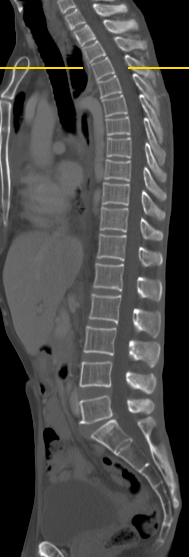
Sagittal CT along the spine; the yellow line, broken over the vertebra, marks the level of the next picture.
The line crosses the T4 vertebral body.
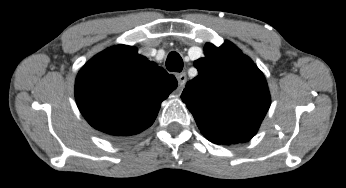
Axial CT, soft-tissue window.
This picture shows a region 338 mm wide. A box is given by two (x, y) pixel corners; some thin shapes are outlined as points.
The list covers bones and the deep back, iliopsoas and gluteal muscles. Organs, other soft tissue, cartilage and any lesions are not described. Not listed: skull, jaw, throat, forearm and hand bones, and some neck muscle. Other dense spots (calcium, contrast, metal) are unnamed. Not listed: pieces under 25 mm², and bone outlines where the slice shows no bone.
[{"structure": "T4 vertebra", "location": "(161, 99)-(189, 126) and (158, 134)-(189, 158)"}, {"structure": "part of T5", "location": "(193, 142)-(204, 152) and (179, 130)-(190, 136) and (159, 131)-(169, 136)"}, {"structure": "left 1st rib", "location": "(197, 25)-(221, 44)"}, {"structure": "left 2nd rib", "location": "(256, 57)-(269, 73)"}, {"structure": "left 3rd rib", "location": "(270, 100)-(275, 115)"}, {"structure": "left 4th rib", "location": "(251, 131)-(264, 146)"}, {"structure": "left 5th rib", "location": "outline (191, 125) (204, 139) (213, 145) (230, 151) (234, 155) (211, 153) (195, 137)"}, {"structure": "right 1st rib", "location": "(118, 26)-(143, 44)"}, {"structure": "right 2nd rib", "location": "(73, 56)-(84, 69)"}, {"structure": "right 3rd rib", "location": "(70, 97)-(78, 116)"}, {"structure": "right 4th rib", "location": "(91, 137)-(114, 150)"}, {"structure": "sternum", "location": "(143, 19)-(198, 39)"}, {"structure": "left scapula", "location": "outline (310, 103) (313, 109) (300, 116) (298, 131) (288, 147) (288, 152) (299, 158) (296, 164) (288, 165) (283, 153) (257, 161) (233, 163) (241, 158) (260, 158) (278, 149) (294, 131) (296, 107)"}, {"structure": "right scapula", "location": "outline (34, 102) (50, 106) (52, 129) (68, 148) (88, 156) (99, 158) (109, 155) (118, 160) (114, 162) (71, 155) (63, 165) (55, 165) (51, 160) (63, 151) (49, 129) (46, 113) (35, 109) (32, 106)"}, {"structure": "left deep back muscles", "location": "(181, 145)-(203, 161)"}, {"structure": "right deep back muscles", "location": "(142, 144)-(170, 161)"}]